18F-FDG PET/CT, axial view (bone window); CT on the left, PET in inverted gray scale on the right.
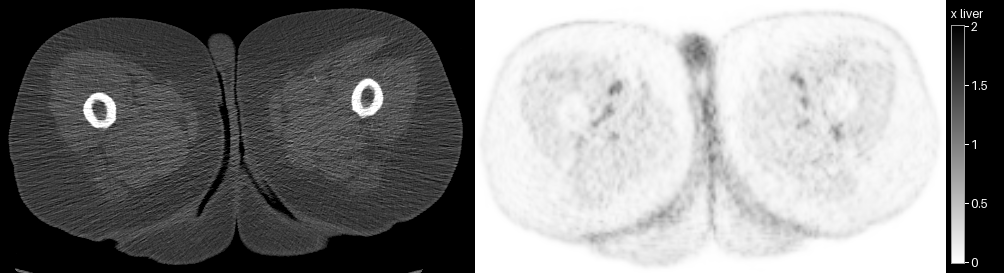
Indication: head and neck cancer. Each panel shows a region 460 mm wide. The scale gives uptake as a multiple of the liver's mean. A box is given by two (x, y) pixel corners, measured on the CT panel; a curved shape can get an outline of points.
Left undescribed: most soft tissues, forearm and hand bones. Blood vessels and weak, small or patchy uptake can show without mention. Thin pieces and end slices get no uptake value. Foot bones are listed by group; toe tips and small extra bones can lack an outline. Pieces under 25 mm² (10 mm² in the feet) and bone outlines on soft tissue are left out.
Thigh level.
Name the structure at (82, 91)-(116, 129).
Right femur, mean uptake 0.1 times the liver's.
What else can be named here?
Left femur: (350, 77)-(384, 118); mean uptake 0.1 times the liver's